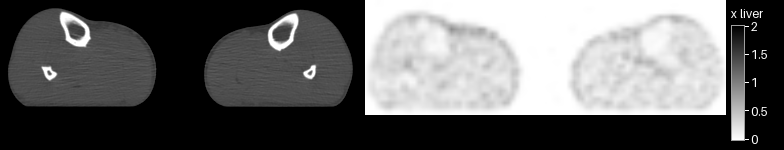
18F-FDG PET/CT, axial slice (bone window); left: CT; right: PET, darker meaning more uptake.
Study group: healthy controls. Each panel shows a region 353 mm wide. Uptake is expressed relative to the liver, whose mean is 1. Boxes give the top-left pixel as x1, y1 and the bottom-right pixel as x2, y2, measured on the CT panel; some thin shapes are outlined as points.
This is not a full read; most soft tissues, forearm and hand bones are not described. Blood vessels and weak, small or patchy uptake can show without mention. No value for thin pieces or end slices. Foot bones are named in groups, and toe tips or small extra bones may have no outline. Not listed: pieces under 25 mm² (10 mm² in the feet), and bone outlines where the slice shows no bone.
The slice passes through the lower legs.
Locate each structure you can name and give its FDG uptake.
[{"structure": "left fibula", "location": "x1=303 y1=64 x2=316 y2=79"}, {"structure": "right fibula", "location": "x1=41 y1=65 x2=56 y2=80"}, {"structure": "left tibia", "location": "x1=267 y1=13 x2=299 y2=51", "uptake": "mean uptake 0.2 times the liver's"}, {"structure": "right tibia", "location": "x1=59 y1=11 x2=90 y2=48", "uptake": "mean uptake 0.3 times the liver's"}]